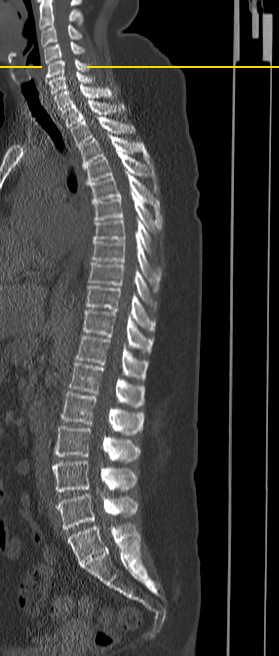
Sagittal CT along the spine; the yellow line, broken over the vertebra, marks the level of the next picture.
The line crosses the C5 vertebral body.
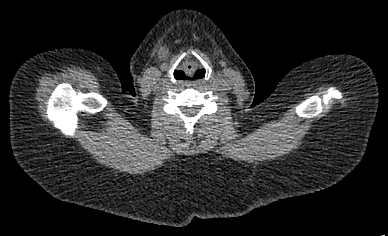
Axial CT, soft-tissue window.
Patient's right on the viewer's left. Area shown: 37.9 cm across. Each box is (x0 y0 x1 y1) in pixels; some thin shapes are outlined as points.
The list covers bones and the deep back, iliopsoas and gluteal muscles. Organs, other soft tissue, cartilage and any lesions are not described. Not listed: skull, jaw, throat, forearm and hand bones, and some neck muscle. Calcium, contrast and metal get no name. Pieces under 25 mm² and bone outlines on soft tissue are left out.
C5 vertebra: (164 90 215 131). The left clavicle is at (296 96 322 116). The right clavicle is at (77 93 106 112). The left scapula is at (322 88 340 107). Right scapula at (48 84 77 136). Left deep back muscles (part) at (202 129 207 135).